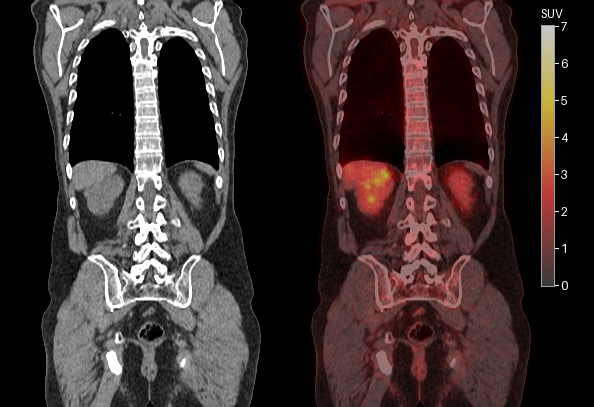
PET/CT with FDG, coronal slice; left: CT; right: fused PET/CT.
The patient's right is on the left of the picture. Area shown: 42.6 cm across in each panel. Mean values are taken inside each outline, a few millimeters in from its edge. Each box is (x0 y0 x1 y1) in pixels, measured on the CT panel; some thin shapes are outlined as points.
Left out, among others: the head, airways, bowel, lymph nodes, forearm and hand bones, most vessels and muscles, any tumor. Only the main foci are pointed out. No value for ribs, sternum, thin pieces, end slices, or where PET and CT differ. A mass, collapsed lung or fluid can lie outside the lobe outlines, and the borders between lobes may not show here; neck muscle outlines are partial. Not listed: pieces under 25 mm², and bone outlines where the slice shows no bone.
The plane lies in the back part of the trunk.
[{"structure": "left kidney", "location": "(178 171 201 205)", "uptake": "SUVmean about 2.2"}, {"structure": "right kidney", "location": "(84 174 123 213)", "uptake": "SUVmean about 2.9"}, {"structure": "liver", "location": "(72 159 116 188)", "uptake": "SUVmean about 2.5"}, {"structure": "left lower lobe", "location": "(158 39 217 166)", "uptake": "SUVmean about 0.5"}, {"structure": "right lower lobe", "location": "(70 54 133 170)", "uptake": "SUVmean about 0.5"}, {"structure": "right upper lobe", "location": "(77 30 128 89)", "uptake": "SUVmean about 0.5"}, {"structure": "spleen", "location": "(195 161 214 173)"}, {"structure": "left deep back muscles", "location": "(145 2 163 29) and (164 227 184 254)", "uptake": "SUVmean about 0.8"}, {"structure": "right deep back muscles", "location": "(118 2 139 29)", "uptake": "SUVmean about 0.9"}, {"structure": "left gluteus maximus", "location": "(183 287 244 406)", "uptake": "SUVmean about 0.5"}, {"structure": "right gluteus maximus", "location": "(54 300 93 406)", "uptake": "SUVmean about 0.6"}, {"structure": "left gluteus medius", "location": "(193 261 215 305)", "uptake": "SUVmean about 0.7"}, {"structure": "right gluteus medius", "location": "(71 261 103 316)", "uptake": "SUVmean about 0.7"}, {"structure": "right psoas", "location": "(122 176 134 218)"}, {"structure": "left ilium", "location": "(174 255 198 307)", "uptake": "SUVmean about 1.2"}, {"structure": "left ischium", "location": "(180 358 184 367)"}, {"structure": "right ilium", "location": "(88 255 122 310)", "uptake": "SUVmean about 1.1"}, {"structure": "right ischium", "location": "(106 351 120 374)", "uptake": "SUVmean about 0.7"}, {"structure": "right hip bone", "location": "(115 334 121 342)"}, {"structure": "sacrum", "location": "(121 270 177 305)", "uptake": "SUVmean about 1.2"}, {"structure": "left scapula", "location": "outline 215,2 220,2 221,4 213,24 213,31 222,54 223,74 221,56 212,30 207,25 200,25 194,20 196,19 199,23 210,24 214,18"}, {"structure": "right scapula", "location": "outline 52,4 58,9 60,23 65,28 81,21 73,29 68,29 62,38 59,51 60,74 57,54 62,30 51,12 50,6"}, {"structure": "vertebrae (parts of 17 levels)", "location": "(137 0 142 5) and (139 11 142 20) and (140 23 145 31) and (129 26 163 40) and (134 39 141 59) and (148 39 152 57) and (134 60 152 76) and (134 75 154 89) and (135 90 156 104) and (135 105 157 119) and (135 120 159 134) and (135 137 161 153) and (134 154 161 173) and (136 174 147 190) and (151 174 161 188) and (153 195 166 209) and (135 197 142 209) and (127 212 165 241) and (172 219 179 226) and (134 233 138 245) and (164 233 166 239) and (137 242 166 260) and (132 251 136 260) and (167 255 169 258) and (134 259 164 275)", "uptake": "SUVmean about 1.5"}, {"structure": "right ribs", "location": "(94 21 112 29) and (124 32 128 37) and (78 39 87 50) and (129 43 134 52) and (73 56 80 67) and (131 56 133 63) and (70 73 76 85) and (68 90 75 104) and (66 111 72 125) and (64 135 69 149) and (66 163 70 177) and (70 197 74 207)"}, {"structure": "left ribs", "location": "(163 26 195 40) and (154 41 161 50) and (195 49 204 59) and (153 54 156 67) and (202 68 209 78) and (154 71 156 76) and (206 84 213 97) and (209 103 217 115) and (215 124 220 136) and (218 148 222 160) and (216 176 220 187)"}]
On PET there is increased uptake at (99 197 101 202), (103 178 110 183) and (110 171 117 179), in or next to the right kidney (highest among them: peak SUV 5.2 in this picture).